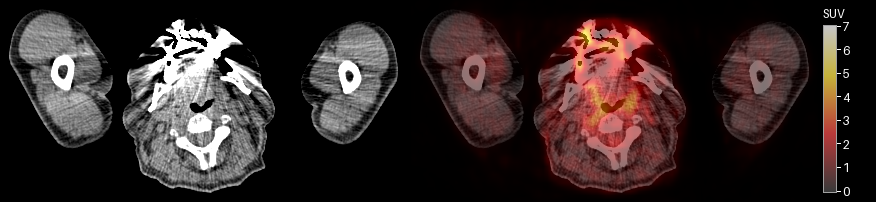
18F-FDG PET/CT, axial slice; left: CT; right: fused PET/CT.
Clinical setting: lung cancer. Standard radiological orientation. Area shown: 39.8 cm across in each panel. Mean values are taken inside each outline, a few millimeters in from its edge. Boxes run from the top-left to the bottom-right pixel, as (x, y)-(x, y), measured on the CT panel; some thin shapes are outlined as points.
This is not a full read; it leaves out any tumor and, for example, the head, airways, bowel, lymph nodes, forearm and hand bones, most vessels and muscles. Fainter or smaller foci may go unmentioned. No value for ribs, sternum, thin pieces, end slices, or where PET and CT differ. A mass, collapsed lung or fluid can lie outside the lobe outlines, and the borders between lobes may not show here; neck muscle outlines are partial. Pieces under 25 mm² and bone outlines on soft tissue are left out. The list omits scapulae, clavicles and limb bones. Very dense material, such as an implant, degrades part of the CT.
Level of the upper cervical spine.
The cervical vertebra is at (188, 114)-(210, 131) and (222, 115)-(230, 122) and outline (224, 126) (229, 133) (217, 146) (215, 164) (206, 168) (201, 167) (201, 161) (194, 153) (179, 147) (176, 142) (183, 137) (193, 146) (204, 148) (215, 139) (216, 129) and (170, 129)-(177, 134).
There is a focus of increased uptake at the level of the upper neck, over 4 cm in front of the spine (peak SUV 5.2 in this picture), at (164, 24)-(216, 74). Focal uptake at the level of the upper neck, near the midline, next to the spine, at (173, 82)-(227, 128): peak SUV 4.2 in this picture. A focus of increased uptake lies at the level of the upper neck, over 4 cm in front of the spine, at (216, 28)-(226, 39); peak SUV 3.2 in this picture.